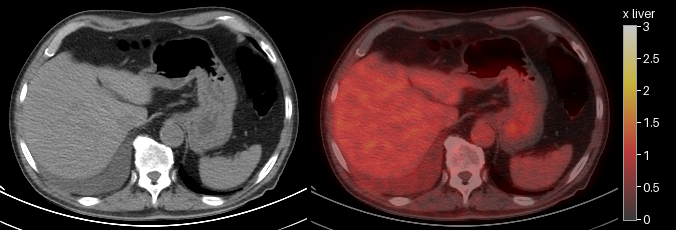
FDG PET/CT, axial slice; left: CT; right: fused PET/CT.
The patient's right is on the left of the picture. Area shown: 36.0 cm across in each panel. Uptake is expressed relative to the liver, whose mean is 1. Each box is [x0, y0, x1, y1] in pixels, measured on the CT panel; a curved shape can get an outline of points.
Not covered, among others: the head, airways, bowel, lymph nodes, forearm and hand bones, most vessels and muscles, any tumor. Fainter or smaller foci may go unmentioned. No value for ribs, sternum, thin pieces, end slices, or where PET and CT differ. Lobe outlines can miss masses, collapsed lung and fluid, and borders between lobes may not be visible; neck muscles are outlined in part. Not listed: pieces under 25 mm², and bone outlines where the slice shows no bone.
The slice passes through the abdomen.
[{"structure": "liver", "location": "[23, 52, 151, 175]", "uptake": "here 1.0 times the whole liver's mean"}, {"structure": "left lower lobe", "location": "[179, 167, 208, 193]"}, {"structure": "spleen", "location": "[199, 144, 260, 189]", "uptake": "mean uptake 0.6 times the liver's"}, {"structure": "stomach", "location": "[140, 36, 237, 152]", "uptake": "mean uptake 0.5 times the liver's"}, {"structure": "aorta", "location": "[160, 124, 183, 147]", "uptake": "mean uptake 0.9 times the liver's"}, {"structure": "inferior vena cava", "location": "[128, 118, 136, 125]"}, {"structure": "left deep back muscles", "location": "[159, 190, 196, 208]", "uptake": "mean uptake 0.4 times the liver's"}, {"structure": "right deep back muscles", "location": "[108, 191, 150, 208]", "uptake": "mean uptake 0.4 times the liver's"}, {"structure": "vertebrae (parts of two levels)", "location": "[136, 142, 172, 182] and outline 167,181 169,181 169,184 158,192 154,202 151,193 139,184 147,183 155,186"}, {"structure": "right ribs", "location": "[20, 85, 26, 101] and [21, 143, 36, 170] and [131, 172, 137, 182] and [80, 198, 98, 205]"}, {"structure": "left ribs", "location": "[262, 44, 275, 62] and [286, 98, 291, 118] and [256, 157, 275, 183] and [171, 172, 174, 178] and [201, 197, 221, 204]"}]